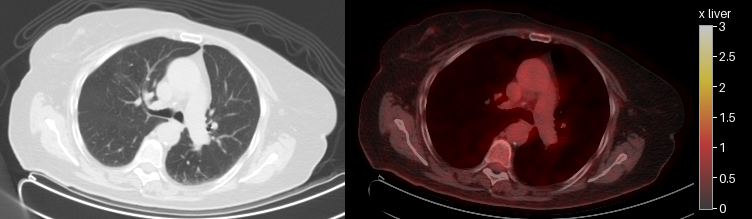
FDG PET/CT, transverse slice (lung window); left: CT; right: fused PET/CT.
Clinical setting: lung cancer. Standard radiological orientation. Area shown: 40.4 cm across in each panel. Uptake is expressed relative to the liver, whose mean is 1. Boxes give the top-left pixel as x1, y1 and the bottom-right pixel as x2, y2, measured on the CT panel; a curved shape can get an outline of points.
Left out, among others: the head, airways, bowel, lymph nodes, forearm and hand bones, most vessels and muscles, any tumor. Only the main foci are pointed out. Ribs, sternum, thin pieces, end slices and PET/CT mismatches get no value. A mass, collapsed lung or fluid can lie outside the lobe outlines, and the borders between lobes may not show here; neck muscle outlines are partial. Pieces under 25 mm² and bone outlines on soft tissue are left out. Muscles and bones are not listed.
Chest.
[{"structure": "lower lobe of the left lung", "location": "x1=165 y1=128 x2=224 y2=185", "uptake": "about 0.3 x liver"}, {"structure": "lower lobe of the right lung", "location": "x1=78 y1=115 x2=167 y2=167", "uptake": "about 0.3 x liver"}, {"structure": "upper lobe of the left lung", "location": "x1=202 y1=45 x2=259 y2=172", "uptake": "about 0.2 x liver"}, {"structure": "upper lobe of the right lung", "location": "x1=77 y1=37 x2=199 y2=124 and x1=148 y1=118 x2=157 y2=121", "uptake": "about 0.2 x liver"}, {"structure": "aorta", "location": "x1=168 y1=59 x2=199 y2=90 and x1=156 y1=122 x2=180 y2=145", "uptake": "about 0.8 x liver"}, {"structure": "pulmonary artery", "location": "x1=186 y1=93 x2=204 y2=140", "uptake": "about 0.7 x liver"}]